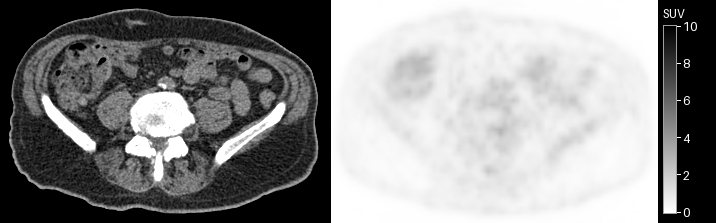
18F-FDG PET/CT, transverse slice; CT on the left, PET in inverted gray scale on the right.
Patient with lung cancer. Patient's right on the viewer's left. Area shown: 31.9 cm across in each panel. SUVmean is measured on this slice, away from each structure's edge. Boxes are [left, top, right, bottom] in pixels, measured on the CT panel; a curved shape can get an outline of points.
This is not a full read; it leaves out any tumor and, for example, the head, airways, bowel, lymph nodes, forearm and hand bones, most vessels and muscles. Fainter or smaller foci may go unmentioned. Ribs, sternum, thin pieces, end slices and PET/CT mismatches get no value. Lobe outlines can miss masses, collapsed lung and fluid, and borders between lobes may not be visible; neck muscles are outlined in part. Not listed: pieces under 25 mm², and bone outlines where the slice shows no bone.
Level of the iliac crests.
On this slice:
Left common iliac artery: [166, 80, 175, 88]
Right common iliac artery: [157, 77, 167, 86]
Left paraspinal muscles: [166, 157, 210, 194]; mean SUV 0.8
Right paraspinal muscles: [97, 150, 150, 189]; mean SUV 0.8
Left psoas muscle: [196, 98, 229, 129]; mean SUV 0.9
Right psoas muscle: [97, 92, 130, 128]; mean SUV 0.8
Left iliac bone: outline 282,101 286,106 275,123 243,143 217,165 216,153 226,141 264,120; mean SUV 1.4
Right iliac bone: outline 42,93 69,123 95,143 93,151 86,151 46,114; mean SUV 1.0
Vertebrae (parts of two levels): [137, 94, 186, 136] and [125, 135, 147, 152] and [170, 137, 187, 154] and [132, 143, 154, 156] and [165, 144, 181, 160] and [155, 159, 161, 176]; mean SUV 1.8